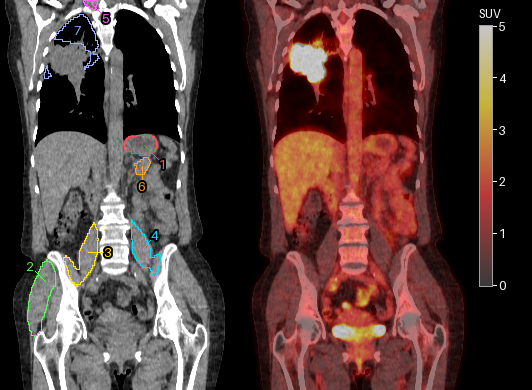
18F-FDG PET/CT, coronal reformat; CT on the left, PET fused with CT on the right.
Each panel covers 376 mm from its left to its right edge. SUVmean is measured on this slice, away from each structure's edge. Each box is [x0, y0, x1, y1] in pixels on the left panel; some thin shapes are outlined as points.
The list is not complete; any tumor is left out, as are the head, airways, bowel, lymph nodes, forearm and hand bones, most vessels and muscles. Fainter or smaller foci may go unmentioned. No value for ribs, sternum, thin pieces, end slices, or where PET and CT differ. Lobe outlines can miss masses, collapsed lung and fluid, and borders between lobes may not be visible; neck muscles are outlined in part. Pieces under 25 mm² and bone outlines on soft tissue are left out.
The plane lies in the middle of the trunk.
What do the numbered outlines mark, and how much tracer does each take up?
1: stomach with its contents, mean SUV 1.9
2: right gluteus medius, mean SUV 0.8
3: right iliopsoas muscle, mean SUV 0.8
4: left iliopsoas muscle, mean SUV 0.7
5: right paraspinal muscles, mean SUV 1.0
6: pancreas, mean SUV 1.8
7: upper lobe of the right lung, mean SUV 0.9
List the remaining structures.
Left adrenal: [126, 156, 127, 162]
Bladder: [134, 325, 144, 335] and [95, 327, 103, 335]; peak above the display maximum of SUV 5
Liver: [35, 131, 100, 232]; mean SUV 2.6
Lower lobe of the left lung: [123, 66, 178, 141] and [125, 80, 127, 86]; mean SUV 0.5
Lower lobe of the right lung: [35, 59, 105, 142]; mean SUV 0.5
Upper lobe of the left lung: [114, 9, 172, 86]; mean SUV 0.3
Spleen: [157, 136, 175, 151]; mean SUV 1.8
Aorta: [108, 49, 123, 183]; mean SUV 2.1
Left iliac vein: [131, 262, 145, 284]
IVC: [91, 149, 100, 195]; mean SUV 2.0
Pulmonary artery: [128, 75, 132, 86]
Left paraspinal muscles: [106, 0, 119, 6]
Left gluteus medius: [170, 252, 206, 321]; mean SUV 0.8
Left gluteus minimus: outline 170,283 174,285 178,295 185,304 191,318 191,323 186,321 179,309 171,293; mean SUV 0.8
Right gluteus minimus: [42, 287, 61, 331]; mean SUV 0.8
Left iliac bone and acetabulum: [153, 243, 180, 335]; mean SUV 1.3
Left ischiopubic ramus: [134, 352, 139, 361]
Right iliac bone and acetabulum: outline 49,252 56,252 59,255 67,279 75,287 77,309 84,325 85,338 82,337 75,324 59,323 56,319 63,289 58,269 47,258; mean SUV 1.3
Right pubis: [104, 352, 108, 361]
Sacrum: [103, 268, 124, 274]
Left clavicle: [145, 0, 155, 8]
Right clavicle: [43, 0, 59, 8]
Left femur: [159, 315, 206, 389]; mean SUV 0.8
Right femur: [34, 320, 80, 389]; mean SUV 0.8
Left humerus: [175, 0, 185, 8]
Left scapula: outline 156,3 161,5 169,3 178,12 175,17 175,27 185,66 185,85 182,90 180,88 182,72 173,31 164,17 157,15 154,9; mean SUV 0.9
Right scapula: outline 27,0 36,0 36,2 34,5 34,11 36,12 37,15 41,17 42,19 48,19 49,17 51,17 53,16 50,22 49,22 47,24 47,25 45,25 44,27 43,27 42,29 39,31 39,34 37,38 37,46 36,47 36,51 34,54 34,71 33,72 33,74 31,75 31,83 32,84 32,86 31,88 29,88 29,86 30,85 30,82 31,81 31,75 33,71 33,68 34,67 34,54 35,53 35,47 37,44 37,35 38,34 38,28 37,27 37,23 35,20 35,14 34,13 34,10 32,8 31,5 29,4; mean SUV 0.6
Vertebrae (parts of 9 levels): [99, 0, 105, 6] and [104, 3, 120, 15] and [84, 7, 90, 13] and [92, 10, 100, 16] and [94, 17, 112, 34] and [99, 35, 112, 46] and [103, 47, 111, 55] and [104, 192, 119, 200] and [99, 205, 126, 223] and [99, 226, 127, 244] and [99, 247, 128, 265]; mean SUV 2.0
Right ribs: [66, 9, 79, 18] and [92, 21, 94, 27] and [49, 33, 54, 41] and [43, 47, 47, 57] and [39, 65, 42, 72] and [37, 82, 40, 92] and [36, 100, 39, 111] and [33, 128, 36, 141] and [31, 156, 33, 165] and [35, 185, 37, 191]
Left ribs: outline 122,3 127,3 128,5 131,5 132,7 141,10 147,18 139,15 131,9 120,8 and [113, 19, 115, 25] and [156, 30, 162, 37] and [165, 45, 169, 53] and [171, 63, 174, 71] and [173, 82, 177, 90] and [175, 101, 178, 111] and [178, 126, 181, 137] and [181, 152, 183, 162] and [176, 180, 180, 188]
On PET there is increased uptake at [93, 325, 117, 338] and [132, 325, 145, 335], in or next to the bladder (highest among them: peak above the display maximum of SUV 5).
An area of increased uptake lies in the chest, right of the midline, next to the upper lobe of the right lung and the lower lobe of the right lung, covering [51, 44, 87, 81]; peak above the display maximum of SUV 5.
There is also increased uptake at [104, 304, 107, 307] (peak above the display maximum of SUV 5), outside the named organs.